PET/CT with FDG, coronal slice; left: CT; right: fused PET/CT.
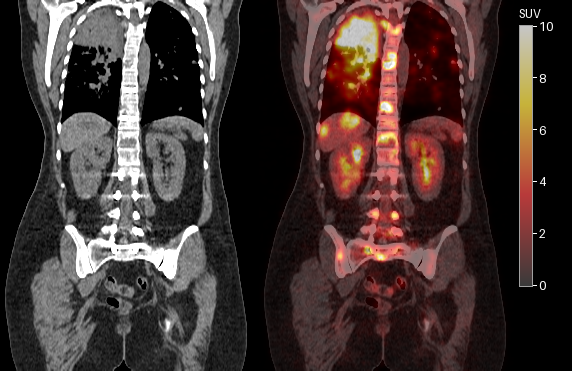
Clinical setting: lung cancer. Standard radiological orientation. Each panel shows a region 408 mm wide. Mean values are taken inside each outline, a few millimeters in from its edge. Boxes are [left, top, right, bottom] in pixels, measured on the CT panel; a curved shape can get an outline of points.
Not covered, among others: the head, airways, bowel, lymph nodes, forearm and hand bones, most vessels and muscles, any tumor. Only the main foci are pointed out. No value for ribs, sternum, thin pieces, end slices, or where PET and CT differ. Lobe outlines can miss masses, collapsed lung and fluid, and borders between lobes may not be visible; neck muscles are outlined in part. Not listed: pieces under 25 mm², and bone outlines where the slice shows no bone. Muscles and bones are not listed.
The plane lies in the back part of the trunk.
Left kidney, [145, 131, 185, 199], SUVmean 2.5. The right kidney is at [70, 137, 112, 198], SUVmean 3.7. The liver is at outline 74,114 81,114 77,123 78,128 84,131 85,135 95,131 101,125 102,118 108,122 109,128 97,138 84,141 69,151 63,151 60,139 63,141 69,136 71,126 70,122 66,120, SUVmean 2.3. The left lower lobe is at [141, 41, 202, 123], SUVmean 0.9. The right lower lobe is at outline 118,66 120,67 120,78 119,87 115,90 118,94 116,123 110,123 98,111 91,108 76,111 62,121 66,75 69,81 77,82 76,85 79,86 81,95 85,99 97,101 103,97 104,101 105,97 115,98 111,82 116,78 115,73 and [68, 47, 80, 68], SUVmean 1.4. Left upper lobe [145, 2, 194, 46]: SUVmean 1.0. The pancreas is at [180, 135, 185, 138]. The spleen is at [166, 116, 202, 140], SUVmean 2.3. Stomach at [153, 120, 168, 128]. Aorta [138, 43, 149, 87]: SUVmean 1.3.
Increased uptake in or close to the left kidney lies at [152, 141, 177, 184]; peak above SUV 10, the top of the scale. Increased uptake in or close to the right kidney lies at [79, 144, 105, 188]; peak above SUV 10, the top of the scale.
There is a focus of increased uptake at the edge of the spine (peak above SUV 10, the top of the scale), at [118, 101, 134, 113]. Focal uptake at the edge of the spine, at [121, 51, 138, 70]: peak above SUV 10, the top of the scale. Increased uptake in the chest, right of the midline, next to the right lower lobe covers [68, 11, 141, 98] (peak above SUV 10, the top of the scale). A focus of increased uptake lies in the sacrum, at [103, 245, 128, 259]; peak SUV 9.8 in this picture. There is a focus of increased uptake in the chest, right of the midline, next to the liver and the right lower lobe (peak SUV 9.5 in this picture), at [80, 111, 100, 130]. There is a focus of increased uptake over the spine (peak SUV 9.3 in this picture), at [118, 131, 138, 145].
Further areas of uptake in the abdomen or pelvis: [60, 124, 69, 138]; peak SUV 8.8 in this picture.